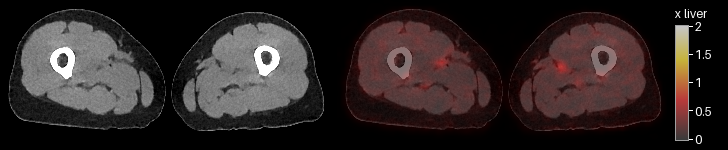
FDG PET/CT, transverse slice; left: CT; right: fused PET/CT.
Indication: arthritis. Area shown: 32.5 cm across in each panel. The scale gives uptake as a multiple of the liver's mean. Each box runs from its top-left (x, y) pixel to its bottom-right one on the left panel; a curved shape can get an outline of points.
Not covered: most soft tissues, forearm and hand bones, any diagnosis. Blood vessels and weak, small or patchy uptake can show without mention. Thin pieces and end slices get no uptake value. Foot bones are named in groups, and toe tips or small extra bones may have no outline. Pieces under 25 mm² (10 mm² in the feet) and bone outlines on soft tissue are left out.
Thighs.
[{"structure": "left femur", "location": "(254, 44) to (279, 75)", "uptake": "mean uptake 0.1 times the liver's"}, {"structure": "right femur", "location": "(50, 45) to (74, 78)", "uptake": "mean uptake 0.1 times the liver's"}]